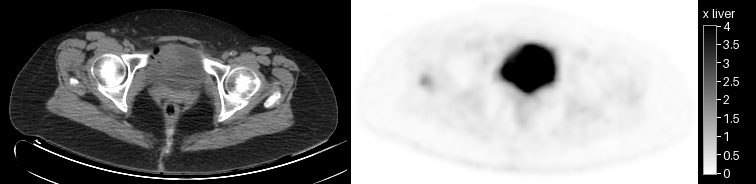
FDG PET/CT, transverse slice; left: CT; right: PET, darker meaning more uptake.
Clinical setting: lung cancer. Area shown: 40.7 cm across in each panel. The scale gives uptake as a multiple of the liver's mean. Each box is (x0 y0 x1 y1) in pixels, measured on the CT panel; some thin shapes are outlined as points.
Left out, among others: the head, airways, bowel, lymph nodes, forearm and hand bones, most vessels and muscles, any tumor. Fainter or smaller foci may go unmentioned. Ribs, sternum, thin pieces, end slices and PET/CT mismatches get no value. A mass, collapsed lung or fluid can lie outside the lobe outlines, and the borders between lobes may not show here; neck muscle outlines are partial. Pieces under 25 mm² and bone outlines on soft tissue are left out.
The slice passes through the pelvis.
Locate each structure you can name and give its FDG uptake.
Bladder, (148 48 204 86), peak above the display maximum of 4 x liver. Left femoral artery: (230 50 236 55). Right femoral artery at (123 40 129 45). Left femoral vein: (221 52 229 59). Right femoral vein at (129 44 134 50). Left gluteus maximus (186 105 291 150): about 0.2 x liver. Right gluteus maximus outline 61,90 129,125 141,133 146,142 143,145 134,144 58,113 52,102: about 0.3 x liver. The right gluteus medius is at (57 53 77 91), about 0.5 x liver. Right gluteus minimus: (75 67 90 89). Left iliopsoas muscle (233 52 257 68): about 0.3 x liver. Right iliopsoas muscle (96 36 122 52): about 0.4 x liver. The left acetabulum, superior pubic ramus and ischium are at outline 204,58 230,68 222,86 246,101 242,108 220,121 221,98 217,80 204,68, about 0.5 x liver. Right pelvic bone around the acetabulum, outline 122,55 147,56 145,64 132,75 125,94 125,111 99,88 114,84 127,74, about 0.5 x liver. Left femur, (226 67 261 100) and (267 92 279 105), about 0.2 x liver. The right femur is at (91 54 124 87), about 0.2 x liver.